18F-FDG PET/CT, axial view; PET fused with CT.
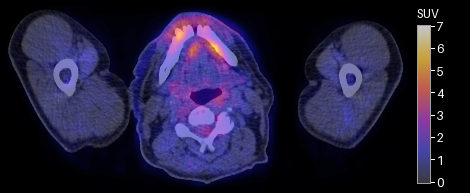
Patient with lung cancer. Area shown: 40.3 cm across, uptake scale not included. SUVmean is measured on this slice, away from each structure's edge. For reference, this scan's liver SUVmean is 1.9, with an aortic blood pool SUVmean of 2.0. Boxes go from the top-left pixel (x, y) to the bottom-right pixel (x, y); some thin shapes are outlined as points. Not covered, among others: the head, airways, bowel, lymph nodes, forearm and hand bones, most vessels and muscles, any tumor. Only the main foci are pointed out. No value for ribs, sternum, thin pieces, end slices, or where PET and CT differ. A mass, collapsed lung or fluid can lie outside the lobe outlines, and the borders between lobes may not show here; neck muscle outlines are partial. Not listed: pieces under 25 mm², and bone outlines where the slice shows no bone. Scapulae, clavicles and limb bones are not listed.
Level of the middle cervical spine.
The cervical vertebrae (parts of two levels) are at (189, 106) to (213, 124) and (219, 112) to (228, 125) and outline (219, 122) (231, 126) (230, 130) (217, 133) (211, 140) (213, 148) (205, 147) (202, 152) (200, 152) (202, 143) (198, 139) (177, 135) (180, 129) (187, 128) (194, 136) (207, 139) and (176, 123) to (185, 131), SUVmean 2.0.
Increased uptake at the level of the middle of the neck, over 4 cm in front of the spine, near the midline covers (164, 16) to (225, 63) (peak SUV 5.6 in this picture). Focal uptake at the level of the middle of the neck, left of the midline, in front of the spine, at (213, 87) to (225, 104): peak SUV 3.5 in this picture. A focus of increased uptake lies at the level of the middle of the neck, right of the midline, in front of the spine, at (187, 90) to (192, 96); peak SUV 2.9 in this picture.